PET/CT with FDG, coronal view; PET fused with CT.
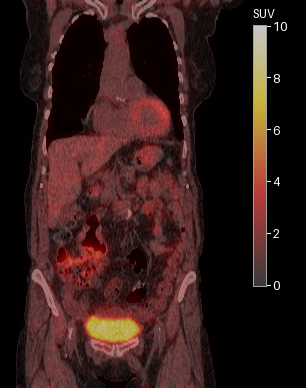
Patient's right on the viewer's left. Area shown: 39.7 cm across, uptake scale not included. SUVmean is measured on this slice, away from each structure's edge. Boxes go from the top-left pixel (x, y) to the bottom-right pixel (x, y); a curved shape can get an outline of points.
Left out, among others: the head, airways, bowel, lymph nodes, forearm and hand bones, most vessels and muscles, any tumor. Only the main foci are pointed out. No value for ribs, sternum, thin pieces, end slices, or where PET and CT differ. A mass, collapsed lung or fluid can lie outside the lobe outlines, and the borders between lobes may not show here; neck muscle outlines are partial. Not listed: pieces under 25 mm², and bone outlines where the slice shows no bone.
The plane lies in the front part of the trunk.
The urinary bladder is at (86, 311) to (142, 344), peak SUV 8.5 in this picture. Gallbladder, (58, 202) to (70, 220), SUVmean 1.5, below the liver. The liver is at (47, 135) to (126, 228), SUVmean 1.9. Right lower lobe: (46, 137) to (51, 145). The right middle lobe is at (46, 90) to (96, 138), SUVmean 0.3, well below the liver. The left upper lobe is at (127, 19) to (182, 138), SUVmean 0.3, well below the liver. Right upper lobe (52, 15) to (104, 95): SUVmean 0.3, well below the liver. The pancreas is at (99, 171) to (114, 201) and (120, 167) to (134, 181), SUVmean 1.3, below the liver. Stomach (132, 146) to (164, 171): SUVmean 2.1, similar to the liver. Left thyroid lobe: (120, 0) to (130, 10). The right thyroid lobe is at (107, 0) to (117, 8). Myocardium (130, 96) to (170, 136): SUVmean 2.5, above the liver. The right atrium is at (88, 90) to (112, 130), SUVmean 1.3, below the liver. Left ventricle, (140, 101) to (165, 132), SUVmean 2.1, similar to the liver. The right ventricle is at (106, 90) to (145, 136), SUVmean 1.4, below the liver. Aorta (101, 43) to (129, 100) and (123, 208) to (131, 218): SUVmean 1.3, below the liver. The left external iliac or femoral artery is at (157, 317) to (164, 348). Right external iliac or femoral artery at (65, 319) to (73, 348). The left external iliac or femoral vein is at (153, 324) to (159, 348). Right external iliac or femoral vein at (71, 324) to (77, 346). The portal and splenic vein is at (78, 157) to (84, 160). Pulmonary artery, (127, 75) to (143, 89), SUVmean 1.1, below the liver. The right gluteus medius is at (30, 298) to (37, 320). Left gluteus minimus: (184, 289) to (190, 301). The right gluteus minimus is at (37, 287) to (47, 318). The left iliopsoas is at (165, 289) to (178, 336), SUVmean 1.5. Right iliopsoas, (54, 300) to (67, 342), SUVmean 1.9. Left pubic bone (115, 337) to (138, 355): SUVmean 2.2. Left ilium, outline (190, 270) (194, 272) (195, 276) (185, 287) (180, 301) (177, 301) (180, 285), SUVmean 1.6. Right ilium, outline (35, 268) (39, 270) (50, 291) (56, 311) (55, 316) (47, 303) (45, 292) (41, 285) (33, 280) (31, 276), SUVmean 1.5. Right pubic bone, (90, 339) to (114, 355), SUVmean 2.1. Left clavicle (132, 0) to (155, 18): SUVmean 1.1. The right clavicle is at (85, 0) to (106, 18), SUVmean 1.1. Right ribs: (83, 11) to (93, 14) and (71, 15) to (77, 21) and (59, 36) to (62, 42) and (52, 52) to (55, 57) and (48, 64) to (53, 70) and (48, 86) to (51, 96) and (44, 111) to (49, 119) and (42, 135) to (45, 153). The left ribs are at (146, 13) to (156, 16) and (162, 21) to (167, 27) and (174, 43) to (176, 50) and (177, 58) to (180, 63) and (179, 73) to (182, 81) and (179, 94) to (182, 102) and (181, 116) to (185, 125) and (183, 141) to (185, 156).
There is also increased uptake at (87, 247) to (100, 258) and (66, 257) to (83, 263) (highest among them: peak SUV 4.7 in this picture), outside the named organs.